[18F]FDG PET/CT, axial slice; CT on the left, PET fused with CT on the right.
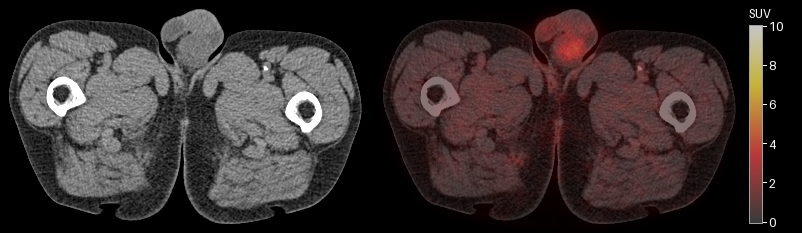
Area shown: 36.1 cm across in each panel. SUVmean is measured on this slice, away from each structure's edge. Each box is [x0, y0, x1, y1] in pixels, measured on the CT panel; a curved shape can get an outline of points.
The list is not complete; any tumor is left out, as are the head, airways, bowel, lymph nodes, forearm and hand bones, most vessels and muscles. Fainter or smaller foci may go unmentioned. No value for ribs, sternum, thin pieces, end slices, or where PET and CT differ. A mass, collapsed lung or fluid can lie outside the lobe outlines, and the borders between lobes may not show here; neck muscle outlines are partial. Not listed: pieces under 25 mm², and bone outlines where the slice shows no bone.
Upper thighs.
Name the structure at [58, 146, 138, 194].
Right gluteus maximus, SUVmean 0.7.
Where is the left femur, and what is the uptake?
At [286, 91, 321, 131]; SUVmean 0.6.
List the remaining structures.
Right femur: [46, 76, 84, 115]; SUVmean 0.7
Left gluteus maximus: [218, 155, 309, 202]; SUVmean 0.7